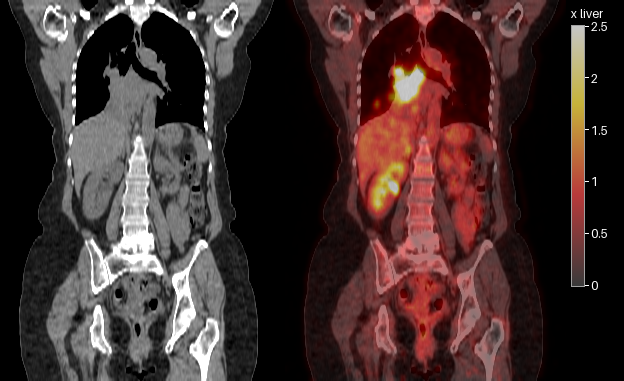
PET/CT with FDG, coronal reformat; CT on the left, PET fused with CT on the right.
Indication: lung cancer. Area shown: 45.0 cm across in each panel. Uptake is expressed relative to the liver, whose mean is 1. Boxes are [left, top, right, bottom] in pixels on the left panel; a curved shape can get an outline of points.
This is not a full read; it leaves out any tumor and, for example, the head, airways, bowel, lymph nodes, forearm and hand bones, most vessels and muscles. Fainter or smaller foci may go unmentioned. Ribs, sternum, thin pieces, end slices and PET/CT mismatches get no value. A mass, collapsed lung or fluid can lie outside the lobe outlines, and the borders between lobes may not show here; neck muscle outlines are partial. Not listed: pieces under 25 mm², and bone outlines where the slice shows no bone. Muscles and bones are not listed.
The plane lies in the middle of the trunk.
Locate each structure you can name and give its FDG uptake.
Outlined structures:
- Left adrenal: [155, 150, 157, 155]
- Right adrenal: [119, 150, 123, 158]
- Left kidney: [154, 156, 180, 193]; about 0.9 x liver
- Right kidney: [83, 162, 123, 218]; about 1.5 x liver
- Liver: [72, 116, 126, 196]; mean uptake on this slice 1.1 times the whole liver's mean
- Lower lobe of the left lung: [155, 81, 203, 130]; about 0.3 x liver
- Lower lobe of the right lung: [80, 103, 107, 115] and [76, 116, 77, 124]
- Middle lobe of the right lung: [76, 87, 107, 121] and [97, 106, 108, 115] and [115, 103, 122, 111]
- Upper lobe of the left lung: [141, 12, 204, 86]; about 0.2 x liver
- Upper lobe of the right lung: [76, 16, 132, 93]; about 0.3 x liver
- Pancreas: [171, 156, 183, 168]
- Spleen: [190, 125, 208, 161]
- Stomach with its contents: [157, 125, 183, 146]; about 1.0 x liver
- Left atrium: [129, 87, 142, 99]
- Aorta: [142, 94, 156, 146] and [140, 47, 156, 65]; about 0.8 x liver
- Pulmonary artery: [151, 66, 165, 77]
On PET there is increased uptake at [91, 200, 94, 205], [92, 187, 100, 193] and [96, 175, 112, 193], in or next to the right kidney (brightest of these: peak above the display maximum of 2.5 x liver).
Increased uptake in the chest, right of the midline, next to the upper lobe of the right lung and the middle lobe of the right lung covers [105, 66, 140, 105] (peak above the display maximum of 2.5 x liver).